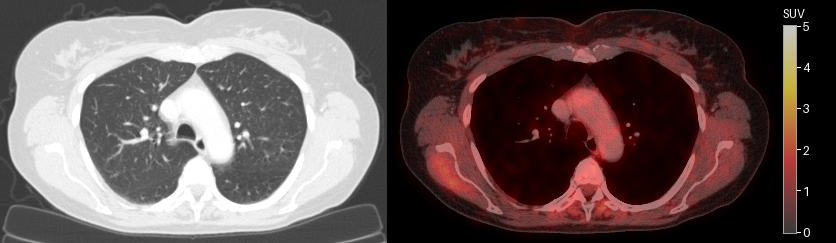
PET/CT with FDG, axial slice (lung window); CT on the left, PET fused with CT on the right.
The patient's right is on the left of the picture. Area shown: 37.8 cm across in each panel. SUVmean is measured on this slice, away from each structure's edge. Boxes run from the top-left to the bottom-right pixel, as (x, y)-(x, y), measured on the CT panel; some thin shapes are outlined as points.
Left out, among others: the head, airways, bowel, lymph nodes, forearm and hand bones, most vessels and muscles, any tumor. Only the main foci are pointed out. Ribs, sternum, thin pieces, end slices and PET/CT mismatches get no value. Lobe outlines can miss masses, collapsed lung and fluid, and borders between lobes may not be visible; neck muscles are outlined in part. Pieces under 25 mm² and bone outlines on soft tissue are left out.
The slice passes through the chest.
Outlined structures:
Left lower lobe: (212, 164)-(291, 203); SUVmean 0.4
Right lower lobe: (118, 166)-(183, 203)
Left upper lobe: (196, 52)-(306, 169); SUVmean 0.4
Right upper lobe: (79, 57)-(197, 193); SUVmean 0.4
Aorta: (181, 89)-(231, 160); SUVmean 1.4
Left deep back muscles: (203, 204)-(226, 219)
Right deep back muscles: (167, 204)-(192, 219); SUVmean 1.4
Left scapula: outline (330, 141) (340, 141) (341, 144) (327, 153) (324, 169) (297, 193) (296, 206) (291, 210) (280, 212) (291, 201) (302, 184) (309, 181) (322, 168) (326, 146)
Right scapula: outline (53, 143) (58, 143) (62, 148) (68, 172) (93, 193) (99, 202) (109, 210) (108, 213) (97, 210) (91, 193) (67, 174) (62, 156) (56, 151) (48, 151) (45, 148)
Sternum: (180, 48)-(206, 62)
Vertebrae (parts of two levels): (184, 158)-(212, 183) and (166, 189)-(194, 211) and (201, 189)-(211, 200) and (215, 201)-(226, 209) and (192, 203)-(202, 219)
Right ribs: (78, 75)-(94, 91) and (72, 106)-(78, 125) and (81, 143)-(103, 188) and (147, 181)-(184, 210)
Left ribs: (290, 73)-(306, 91) and (306, 106)-(314, 129) and outline (301, 155) (302, 163) (291, 185) (279, 199) (263, 208) (232, 210) (220, 202) (211, 190) (214, 183) (217, 192) (235, 204) (249, 206) (262, 203) (280, 191)